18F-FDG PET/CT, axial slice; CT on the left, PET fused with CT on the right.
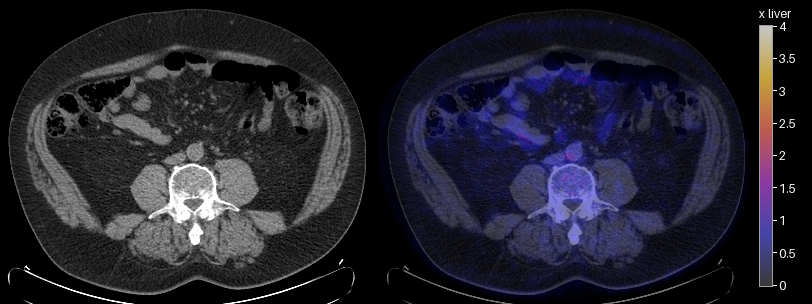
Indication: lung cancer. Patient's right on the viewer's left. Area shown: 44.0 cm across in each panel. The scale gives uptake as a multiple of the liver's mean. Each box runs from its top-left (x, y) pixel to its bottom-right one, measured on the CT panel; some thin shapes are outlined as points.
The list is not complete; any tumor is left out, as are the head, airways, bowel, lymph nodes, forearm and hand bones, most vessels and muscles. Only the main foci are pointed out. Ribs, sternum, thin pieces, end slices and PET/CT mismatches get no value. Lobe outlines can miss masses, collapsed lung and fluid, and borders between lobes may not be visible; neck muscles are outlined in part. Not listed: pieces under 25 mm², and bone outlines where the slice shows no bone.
The slice passes through the abdomen.
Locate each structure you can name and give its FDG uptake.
| Structure | Location | Uptake |
|---|---|---|
| aorta | (187, 143) to (203, 160) | about 0.9 x liver |
| IVC | (167, 152) to (184, 163) | - |
| left paraspinal muscles | (203, 215) to (259, 261) | about 0.3 x liver |
| right paraspinal muscles | (132, 221) to (187, 261) | about 0.3 x liver |
| left psoas muscle | (218, 160) to (254, 204) | about 0.3 x liver |
| right psoas muscle | (135, 166) to (165, 209) | about 0.3 x liver |
| vertebrae (parts of two levels) | (149, 164) to (238, 221) and (199, 210) to (207, 217) and (181, 211) to (189, 219) and (189, 224) to (201, 243) | about 0.8 x liver |